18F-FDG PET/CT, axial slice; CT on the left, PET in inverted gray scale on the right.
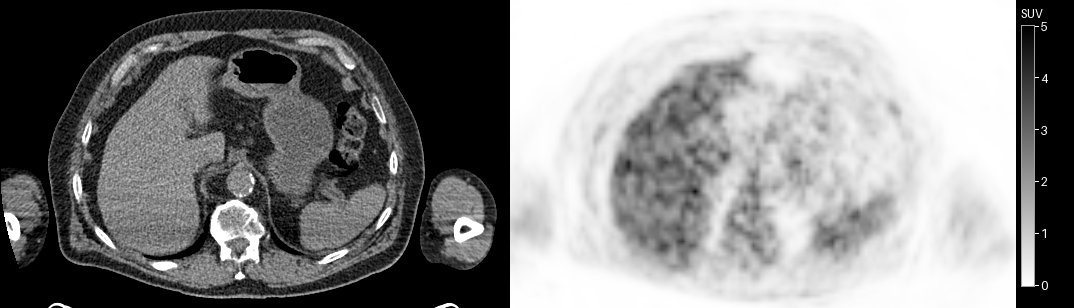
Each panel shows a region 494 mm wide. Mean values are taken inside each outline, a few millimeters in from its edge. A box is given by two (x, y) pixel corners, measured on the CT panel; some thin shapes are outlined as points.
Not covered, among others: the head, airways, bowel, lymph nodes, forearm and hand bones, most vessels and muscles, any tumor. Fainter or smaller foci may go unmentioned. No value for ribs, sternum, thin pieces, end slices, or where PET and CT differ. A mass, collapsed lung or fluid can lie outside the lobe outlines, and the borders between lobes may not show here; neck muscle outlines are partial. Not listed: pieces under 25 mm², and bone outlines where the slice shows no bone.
The slice passes through the abdomen.
Liver (97, 56)-(225, 253): SUVmean about 2.5. Left lower lobe at (274, 236)-(291, 250). Right lower lobe at (175, 230)-(207, 256). Spleen, (298, 184)-(385, 250), SUVmean about 2.0. Stomach, (221, 48)-(333, 196), SUVmean about 1.0. Aorta, (226, 168)-(254, 195), SUVmean about 2.1. The inferior vena cava is at (189, 154)-(210, 172), SUVmean about 2.4. Portal and splenic vein: (321, 184)-(342, 201). The left deep back muscles are at (248, 254)-(310, 283), SUVmean about 0.7. The right deep back muscles are at (178, 256)-(233, 283), SUVmean about 0.8. Left humerus (454, 217)-(483, 242): SUVmean about 0.8. The right humerus is at (4, 213)-(19, 240), SUVmean about 1.1. Vertebrae (parts of two levels), (211, 200)-(263, 261) and (223, 254)-(254, 264) and (235, 271)-(243, 278), SUVmean about 2.0. Right ribs at (83, 122)-(91, 143) and (74, 174)-(80, 201) and (95, 228)-(114, 247) and (154, 262)-(176, 269). The left ribs are at (372, 97)-(385, 123) and (391, 153)-(396, 173) and (375, 208)-(390, 229) and (318, 250)-(347, 263).